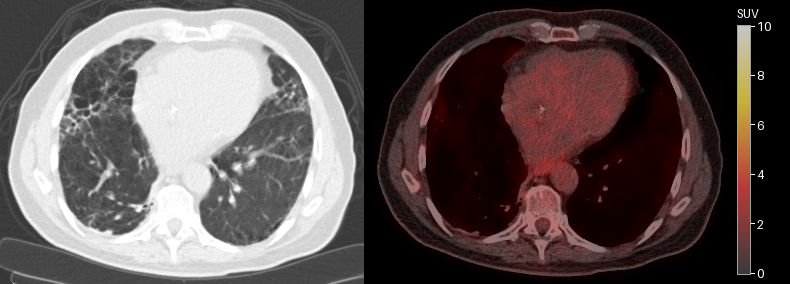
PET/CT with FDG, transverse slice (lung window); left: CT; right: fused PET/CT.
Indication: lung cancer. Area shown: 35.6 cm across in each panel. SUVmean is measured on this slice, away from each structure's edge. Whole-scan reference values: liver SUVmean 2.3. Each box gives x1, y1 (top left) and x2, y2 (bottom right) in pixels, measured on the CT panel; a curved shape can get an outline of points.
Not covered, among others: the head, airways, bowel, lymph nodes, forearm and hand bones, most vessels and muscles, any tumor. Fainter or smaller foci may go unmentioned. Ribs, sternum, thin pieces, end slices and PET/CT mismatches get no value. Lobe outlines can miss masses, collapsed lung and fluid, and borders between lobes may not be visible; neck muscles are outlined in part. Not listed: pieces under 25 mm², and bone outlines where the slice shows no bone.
The slice passes through the chest.
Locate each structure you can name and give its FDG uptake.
Left lower lobe, x1=199 y1=111 x2=313 y2=245, SUVmean 0.6, well below the liver. Right lower lobe, x1=59 y1=122 x2=158 y2=233, SUVmean 0.5, well below the liver. The right middle lobe is at x1=59 y1=39 x2=155 y2=147, SUVmean 0.7, well below the liver. The left upper lobe is at x1=248 y1=46 x2=310 y2=127, SUVmean 0.4, well below the liver. Myocardium, outline 234,49 250,52 261,65 264,77 261,99 241,133 229,139 216,139 242,118 250,104 256,87 253,63 244,56 226,61 201,99 182,107 180,103 206,71, SUVmean 1.6, below the liver. Left atrium, x1=156 y1=122 x2=215 y2=162, SUVmean 1.7, below the liver. The right atrium is at x1=133 y1=80 x2=167 y2=141, SUVmean 1.6, below the liver. Left ventricle, x1=179 y1=57 x2=255 y2=136, SUVmean 1.7, below the liver. Right ventricle, x1=150 y1=49 x2=232 y2=105, SUVmean 1.7, below the liver. Aorta x1=183 y1=163 x2=210 y2=193: SUVmean 1.8, below the liver. Left deep back muscles, x1=179 y1=242 x2=225 y2=262, SUVmean 0.9. The right deep back muscles are at x1=125 y1=240 x2=169 y2=259, SUVmean 0.9. The left scapula is at x1=303 y1=197 x2=321 y2=215. Right scapula at x1=34 y1=170 x2=50 y2=192. Sternum: x1=178 y1=27 x2=209 y2=41. Vertebrae (parts of two levels), x1=157 y1=186 x2=192 y2=235 and x1=166 y1=237 x2=185 y2=256, SUVmean 1.7. Right ribs: x1=68 y1=51 x2=92 y2=82 and x1=53 y1=102 x2=62 y2=127 and x1=51 y1=146 x2=56 y2=171 and x1=59 y1=200 x2=82 y2=235 and outline 153,214 156,218 156,224 142,238 115,241 139,230 150,220. Left ribs: x1=287 y1=59 x2=313 y2=98 and x1=314 y1=131 x2=321 y2=161 and x1=303 y1=172 x2=312 y2=198 and outline 195,215 198,216 201,227 210,236 236,250 225,250 205,243 192,226 and x1=270 y1=220 x2=293 y2=244.